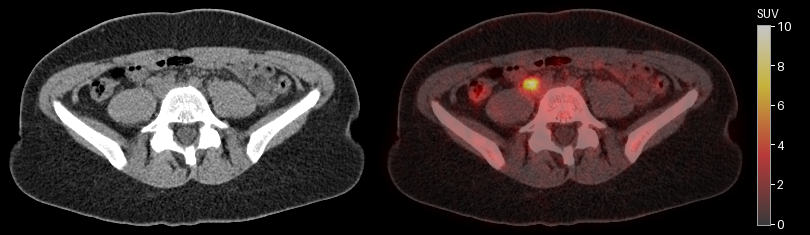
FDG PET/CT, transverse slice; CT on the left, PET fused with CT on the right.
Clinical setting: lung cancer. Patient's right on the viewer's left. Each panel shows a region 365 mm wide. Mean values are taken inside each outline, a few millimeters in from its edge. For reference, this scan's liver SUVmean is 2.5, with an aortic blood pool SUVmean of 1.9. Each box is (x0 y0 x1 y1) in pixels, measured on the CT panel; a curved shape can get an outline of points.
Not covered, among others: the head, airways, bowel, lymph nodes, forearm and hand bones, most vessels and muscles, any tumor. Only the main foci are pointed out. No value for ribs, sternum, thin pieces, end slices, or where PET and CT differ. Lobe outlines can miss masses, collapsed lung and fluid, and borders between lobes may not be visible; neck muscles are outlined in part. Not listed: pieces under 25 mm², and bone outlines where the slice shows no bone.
Lower abdomen, at the iliac crests.
The left iliac artery is at (190 76 202 86). Right iliac artery: (163 73 174 83). Left iliac vein at (187 79 199 87). Right iliac vein at (153 82 169 97). Left deep back muscles (198 145 245 181): SUVmean about 0.9. Right deep back muscles, (129 145 185 186), SUVmean about 0.8. Left gluteus medius (269 116 306 147): SUVmean about 0.7. The right gluteus medius is at (66 128 100 154). Left psoas (207 81 252 115): SUVmean about 1.0. Left iliacus at (257 108 282 124). Right psoas, (109 87 156 121), SUVmean about 1.3. The right iliacus is at (78 115 114 135). Left ilium, outline 315,88 319,90 316,103 275,132 263,147 262,154 252,163 247,155 250,135 279,118, SUVmean about 2.0. Right ilium, outline 53,101 59,101 87,127 116,142 125,156 122,169 113,166 100,149 64,123 53,109, SUVmean about 1.9. Vertebra, outline 189,87 202,95 211,114 226,126 206,124 203,120 188,123 167,121 166,131 180,151 169,147 157,151 155,148 164,137 163,128 152,131 143,131 143,128 160,115 163,101 172,90 and (200 128 217 147) and (184 148 194 163), SUVmean about 2.6.
There is also increased uptake at (143 77 161 92) (peak SUV 8.9 in this picture).